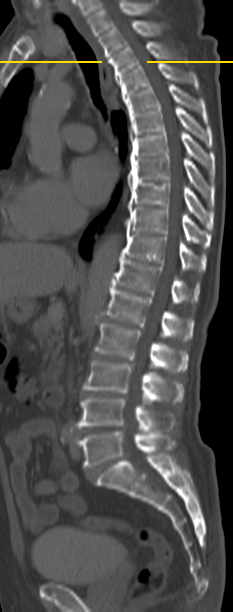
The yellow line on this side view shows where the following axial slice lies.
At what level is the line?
The line crosses the T3 vertebral body.
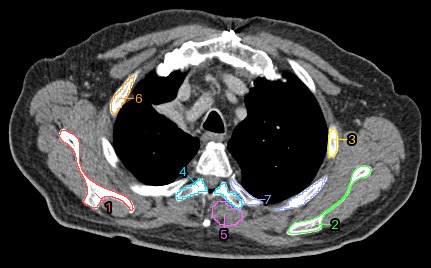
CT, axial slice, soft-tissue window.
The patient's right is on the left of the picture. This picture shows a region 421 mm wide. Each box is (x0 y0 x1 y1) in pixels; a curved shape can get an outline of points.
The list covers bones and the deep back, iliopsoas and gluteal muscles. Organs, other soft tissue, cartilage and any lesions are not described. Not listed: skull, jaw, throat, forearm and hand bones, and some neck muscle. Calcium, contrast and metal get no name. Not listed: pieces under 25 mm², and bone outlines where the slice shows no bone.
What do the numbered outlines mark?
1: right scapula
2: left scapula
3: left 3rd rib
4: T4 vertebra
5: left deep back muscles
6: right 2nd rib
7: left 4th rib
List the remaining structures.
T3 vertebra: (197 143 231 176) and (203 218 208 225)
Left 1st rib: (260 52 279 79)
Left 2nd rib: (291 61 314 91)
Right 1st rib: (158 49 181 76)
Right 3rd rib: (103 140 116 165)
Right 4th rib: (132 181 183 194)
Sternum: (196 32 255 67)
Right deep back muscles: (169 197 202 220)